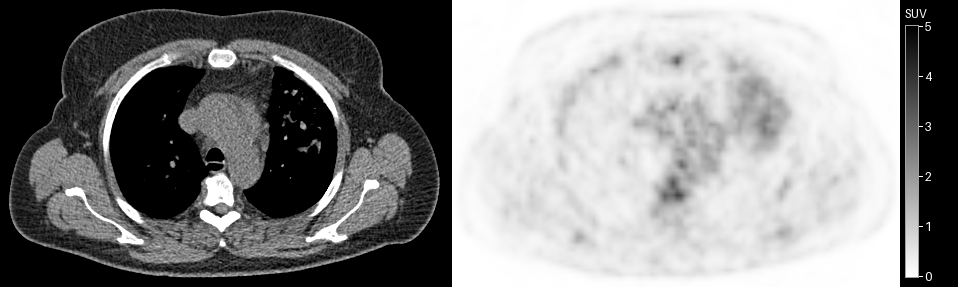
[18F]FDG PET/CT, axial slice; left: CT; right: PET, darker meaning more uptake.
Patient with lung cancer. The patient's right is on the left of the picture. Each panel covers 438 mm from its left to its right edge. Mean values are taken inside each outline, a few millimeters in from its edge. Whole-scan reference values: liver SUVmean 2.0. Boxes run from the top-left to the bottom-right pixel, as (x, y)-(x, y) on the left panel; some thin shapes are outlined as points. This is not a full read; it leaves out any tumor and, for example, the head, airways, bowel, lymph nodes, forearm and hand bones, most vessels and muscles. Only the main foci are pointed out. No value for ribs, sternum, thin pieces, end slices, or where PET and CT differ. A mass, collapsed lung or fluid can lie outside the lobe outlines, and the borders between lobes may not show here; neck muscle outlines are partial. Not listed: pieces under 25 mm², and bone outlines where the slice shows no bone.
Thoracic level.
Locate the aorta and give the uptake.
At (204, 103)-(261, 187); SUVmean 1.4, below the liver.
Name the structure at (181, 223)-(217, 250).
Right deep back muscles, SUVmean 0.6.
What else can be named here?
Right upper lobe: (110, 68)-(206, 218); SUVmean 0.5, well below the liver
Left deep back muscles: (227, 222)-(261, 249); SUVmean 0.7
Right scapula: outline (74, 187) (82, 190) (87, 203) (96, 213) (121, 226) (142, 241) (137, 243) (118, 240) (121, 232) (113, 223) (95, 215) (80, 196) (70, 196) (66, 193) (66, 190)
Pulmonary artery: (245, 113)-(249, 118)
Right ribs: outline (161, 59) (168, 62) (142, 75) (118, 103) (104, 153) (105, 123) (119, 91) (145, 66) and (118, 199)-(141, 222)
Left scapula: outline (367, 180) (375, 180) (378, 186) (367, 190) (357, 208) (337, 227) (337, 232) (345, 238) (338, 241) (328, 238) (306, 239) (348, 213) (358, 203); SUVmean 1.3
Sternum: (209, 49)-(235, 66)
Left ribs: outline (285, 62) (292, 63) (305, 71) (325, 89) (334, 105) (337, 119) (313, 86) (284, 65) and outline (338, 174) (340, 174) (340, 179) (338, 180) (337, 189) (329, 201) (317, 213) (310, 216) (318, 207) (319, 200) (329, 189) (330, 183)
Left upper lobe: (245, 68)-(335, 216); SUVmean 0.7, well below the liver
Vertebra: (207, 176)-(232, 205) and (201, 213)-(240, 230); SUVmean 2.6